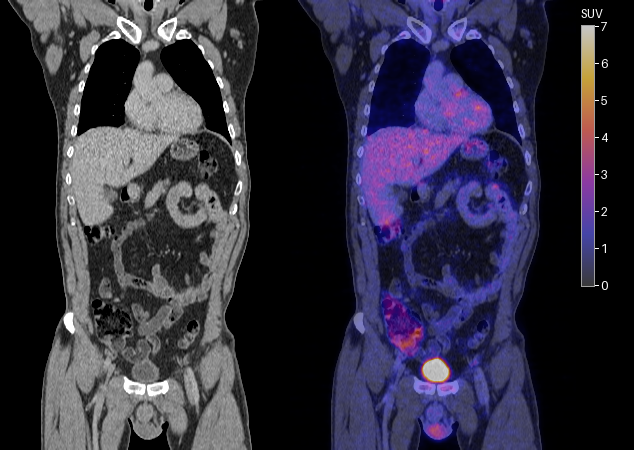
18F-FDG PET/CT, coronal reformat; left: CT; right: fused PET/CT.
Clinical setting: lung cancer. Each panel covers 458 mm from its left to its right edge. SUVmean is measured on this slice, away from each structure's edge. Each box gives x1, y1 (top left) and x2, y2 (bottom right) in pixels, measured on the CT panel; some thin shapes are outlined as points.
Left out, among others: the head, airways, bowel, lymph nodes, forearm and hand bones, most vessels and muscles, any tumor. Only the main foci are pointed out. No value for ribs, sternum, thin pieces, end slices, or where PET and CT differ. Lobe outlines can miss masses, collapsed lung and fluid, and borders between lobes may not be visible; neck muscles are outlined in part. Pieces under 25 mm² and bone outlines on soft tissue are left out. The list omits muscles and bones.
The plane lies in the middle of the trunk.
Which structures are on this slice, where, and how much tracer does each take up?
On this slice:
Urinary bladder: x1=132 y1=360 x2=158 y2=381; peak above SUV 7, the top of the scale
Gallbladder: x1=104 y1=189 x2=116 y2=201; SUVmean 0.8
Liver: x1=70 y1=127 x2=177 y2=224; SUVmean 2.3
Right middle lobe: x1=77 y1=94 x2=127 y2=134; SUVmean 0.8
Left upper lobe: x1=161 y1=39 x2=228 y2=138; SUVmean 0.4
Right upper lobe: x1=82 y1=39 x2=138 y2=96; SUVmean 0.5
Pancreas: x1=144 y1=178 x2=168 y2=207; SUVmean 0.8
Stomach: x1=170 y1=139 x2=198 y2=160; SUVmean 1.9
Left thyroid lobe: x1=148 y1=6 x2=160 y2=18
Right thyroid lobe: x1=132 y1=0 x2=147 y2=18
Myocardium: outline 166,92 184,92 193,97 198,103 201,111 201,123 193,132 177,134 176,132 167,132 159,128 155,107 161,112 163,121 168,126 184,129 185,127 190,127 196,121 196,111 189,100 182,96 166,98 164,96; SUVmean 2.0
Right atrium: x1=123 y1=88 x2=153 y2=128; SUVmean 1.5
Left ventricle: x1=155 y1=96 x2=195 y2=128; SUVmean 2.2
Right ventricle: x1=152 y1=109 x2=155 y2=121
Aorta: x1=133 y1=60 x2=161 y2=100; SUVmean 1.6
Left external iliac or femoral artery: x1=186 y1=366 x2=198 y2=398
Right external iliac or femoral artery: x1=104 y1=356 x2=110 y2=366
Left external iliac or femoral vein: x1=183 y1=371 x2=191 y2=395
Right external iliac or femoral vein: x1=106 y1=364 x2=114 y2=380
Portal and splenic vein: x1=123 y1=161 x2=128 y2=164
Pulmonary artery: x1=155 y1=73 x2=172 y2=91; SUVmean 1.6
There is also increased uptake at x1=125 y1=330 x2=128 y2=335 and x1=111 y1=343 x2=118 y2=346 (highest among them: peak SUV 4.4 in this picture), outside the named organs.